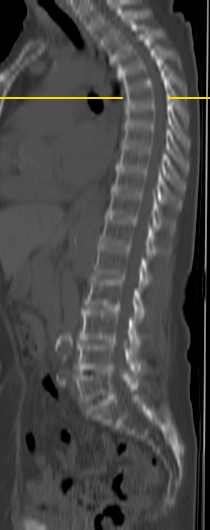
Sagittal CT along the spine; the yellow line, broken over the vertebra, marks the level of the next picture.
The line crosses the T6 vertebral body.
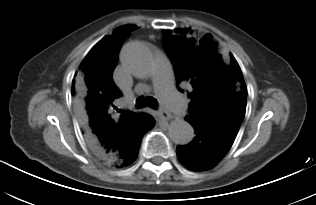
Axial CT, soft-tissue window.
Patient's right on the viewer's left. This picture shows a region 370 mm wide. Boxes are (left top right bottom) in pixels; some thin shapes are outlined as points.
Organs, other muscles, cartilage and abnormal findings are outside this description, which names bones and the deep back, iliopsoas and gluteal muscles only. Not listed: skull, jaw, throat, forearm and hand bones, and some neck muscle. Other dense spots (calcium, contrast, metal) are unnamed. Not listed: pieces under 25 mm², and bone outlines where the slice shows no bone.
On this slice:
- T6 vertebra: (144 132 169 158) and (143 164 171 175)
- Part of T7: (161 163 169 165)
- Left 3rd rib: (235 57 245 73)
- Left 4th rib: (248 85 253 98)
- Left 5th rib: (245 104 250 118)
- Left 6th rib: (230 130 242 153)
- Left 7th rib: (172 159 196 177)
- Right 3rd rib: (83 39 99 56)
- Right 4th rib: (67 72 73 82)
- Right 5th rib: (66 91 70 108)
- Right 6th rib: (74 123 86 151)
- Right 7th rib: outline 140,154 144,155 144,158 130,174 116,175 101,171 102,168 112,171 125,171 139,160
- Sternum: (152 19 175 28)
- Left scapula: (233 111 272 156)
- Right scapula: (48 115 87 162)
- Left deep back muscles: (162 171 182 181)
- Right deep back muscles: (133 170 154 181)